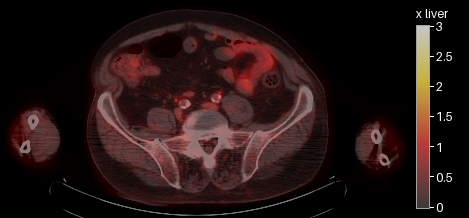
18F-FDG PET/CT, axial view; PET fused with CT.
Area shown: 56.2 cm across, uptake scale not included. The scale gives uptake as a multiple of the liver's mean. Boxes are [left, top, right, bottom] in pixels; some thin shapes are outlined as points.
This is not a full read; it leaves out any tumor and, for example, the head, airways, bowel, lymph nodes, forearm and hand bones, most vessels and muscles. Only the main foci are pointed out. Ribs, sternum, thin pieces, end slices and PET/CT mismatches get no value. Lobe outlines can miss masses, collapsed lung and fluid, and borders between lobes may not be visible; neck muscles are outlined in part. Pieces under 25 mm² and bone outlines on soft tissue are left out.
Pelvic level.
| Structure | Location | Uptake |
|---|---|---|
| left iliac artery | [210, 93, 220, 102] | - |
| right iliac artery | [179, 99, 189, 108] | - |
| left iliac vein | [202, 102, 216, 110] | - |
| right common iliac vein | [174, 108, 181, 118] | - |
| left deep back muscles | [216, 158, 238, 188] | mean uptake 0.2 times the liver's |
| right deep back muscles | [182, 161, 206, 191] | mean uptake 0.2 times the liver's |
| left gluteus maximus | [265, 167, 281, 175] | - |
| right gluteus maximus | [134, 171, 161, 186] | mean uptake 0.2 times the liver's |
| left gluteus medius | [261, 115, 312, 164] | mean uptake 0.2 times the liver's |
| right gluteus medius | outline 98,118 102,119 127,144 148,155 154,161 156,170 148,170 113,157 102,143 97,126 | mean uptake 0.3 times the liver's |
| left psoas | [222, 95, 251, 122] | mean uptake 0.3 times the liver's |
| left iliacus | [255, 112, 288, 129] | - |
| right iliopsoas | [134, 109, 173, 139] | mean uptake 0.3 times the liver's |
| left ilium | outline 304,87 312,96 310,111 274,137 262,149 257,160 257,168 249,178 244,180 243,157 253,134 257,131 270,131 282,124 295,109 299,93 | mean uptake 0.3 times the liver's |
| right ilium | outline 106,92 110,94 118,120 127,131 141,139 149,141 157,139 168,151 175,164 179,187 172,186 161,175 158,164 146,150 125,137 104,118 98,108 98,100 | mean uptake 0.4 times the liver's |
| sacrum | [162, 125, 252, 163] | mean uptake 0.4 times the liver's |
| vertebra | [187, 112, 198, 124] | - |